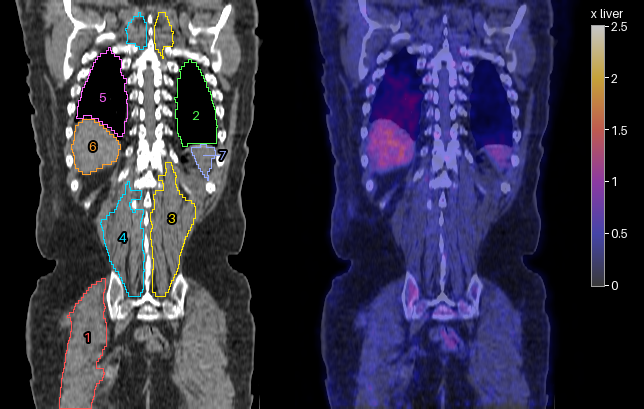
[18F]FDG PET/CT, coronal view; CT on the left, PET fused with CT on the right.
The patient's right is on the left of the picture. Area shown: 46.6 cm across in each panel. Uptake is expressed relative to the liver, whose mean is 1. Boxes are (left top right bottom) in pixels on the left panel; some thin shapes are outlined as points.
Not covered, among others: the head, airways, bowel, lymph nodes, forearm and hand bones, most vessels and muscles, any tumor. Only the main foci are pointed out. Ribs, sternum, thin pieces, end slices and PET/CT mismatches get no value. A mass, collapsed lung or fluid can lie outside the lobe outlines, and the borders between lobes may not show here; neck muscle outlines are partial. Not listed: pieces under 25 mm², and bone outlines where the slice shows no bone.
The plane lies in the back part of the trunk.
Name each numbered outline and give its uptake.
1: right gluteus maximus, mean uptake 0.4 times the liver's
2: left lower lobe, mean uptake 0.4 times the liver's
3: left deep back muscles, mean uptake 0.4 times the liver's
4: right deep back muscles, mean uptake 0.4 times the liver's
5: right lower lobe, mean uptake 0.7 times the liver's
6: liver, mean uptake on this slice 1.0 times the whole liver's mean
7: spleen
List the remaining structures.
Left gluteus maximus: (175 284 231 408); mean uptake 0.3 times the liver's
Left ilium: (172 275 187 314); mean uptake 0.6 times the liver's
Right ilium: (107 272 122 317); mean uptake 0.7 times the liver's
Sacrum: outline 146,284 148,284 148,292 151,299 160,303 160,305 154,306 159,317 137,317 141,308 140,305 132,305 124,317 117,317 119,306 125,303 126,300 142,299 144,293 147,292 and (162 300 177 317); mean uptake 0.7 times the liver's
Left scapula: outline 226,6 230,6 228,18 217,34 217,40 214,44 214,49 220,50 220,68 218,71 214,71 213,62 217,61 218,56 216,52 211,52 214,40 213,34 200,30 196,36 193,36 191,28 215,28; mean uptake 0.4 times the liver's
Right scapula: outline 63,0 69,0 71,15 76,22 83,22 84,25 103,25 100,33 94,27 82,27 81,30 74,34 69,47 69,58 67,59 69,68 72,69 69,77 64,77 64,66 67,55 66,44 73,33 73,22 70,21 65,11
Vertebrae (parts of 16 levels): (148 16 151 21) and (149 28 151 33) and (147 41 153 49) and (128 44 137 55) and (165 47 171 55) and (137 50 157 61) and (132 59 145 71) and (152 62 166 77) and (138 72 143 86) and (154 75 160 86) and (139 91 143 102) and (154 91 159 102) and (140 109 144 118) and (155 109 160 118) and (139 125 145 139) and (155 125 162 139) and (137 140 165 168) and (136 165 141 171) and (159 165 162 171) and (139 172 155 186) and (134 178 138 186) and (144 194 150 205) and (132 200 135 208) and (144 212 148 224) and (144 234 147 252) and (146 256 149 268) and (146 269 149 277); mean uptake 0.5 times the liver's
Right ribs: (97 34 113 43) and (112 44 127 55) and (82 53 95 61) and (122 59 130 68) and (78 69 88 80) and (128 72 136 83) and (71 87 79 96) and (130 91 137 99) and (67 103 74 115) and (131 106 138 118) and (130 125 135 136) and (66 128 71 139) and (126 147 131 155) and (67 156 72 168) and (119 169 127 180) and (71 181 77 189) and (85 200 89 211)
Left ribs: (173 50 208 65) and (167 62 176 71) and (206 75 215 86) and (163 75 172 86) and (213 91 221 99) and (161 91 170 99) and (216 106 223 118) and (162 106 171 118) and (164 128 170 133) and (218 131 225 143) and (170 153 176 161) and (217 156 223 164) and (207 181 215 193)